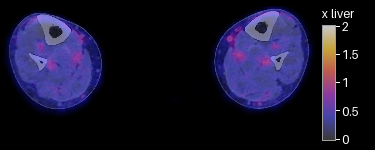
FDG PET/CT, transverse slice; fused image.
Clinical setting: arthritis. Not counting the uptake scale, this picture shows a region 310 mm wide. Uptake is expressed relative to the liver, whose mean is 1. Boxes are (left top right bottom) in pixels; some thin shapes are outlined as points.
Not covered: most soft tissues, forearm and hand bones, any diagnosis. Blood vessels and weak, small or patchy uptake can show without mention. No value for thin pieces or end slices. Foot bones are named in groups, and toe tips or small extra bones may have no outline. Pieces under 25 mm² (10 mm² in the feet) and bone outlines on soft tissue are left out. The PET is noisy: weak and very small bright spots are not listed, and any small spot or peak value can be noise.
Lower legs.
Left fibula at (271 52 287 70). Right fibula at (30 54 46 70). Left tibia, (245 9 278 41), about 0.1 x liver. Right tibia, (38 14 69 45), about 0.2 x liver.